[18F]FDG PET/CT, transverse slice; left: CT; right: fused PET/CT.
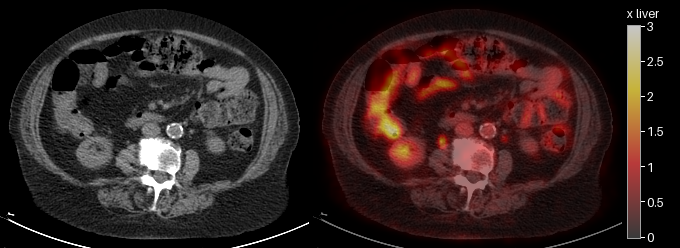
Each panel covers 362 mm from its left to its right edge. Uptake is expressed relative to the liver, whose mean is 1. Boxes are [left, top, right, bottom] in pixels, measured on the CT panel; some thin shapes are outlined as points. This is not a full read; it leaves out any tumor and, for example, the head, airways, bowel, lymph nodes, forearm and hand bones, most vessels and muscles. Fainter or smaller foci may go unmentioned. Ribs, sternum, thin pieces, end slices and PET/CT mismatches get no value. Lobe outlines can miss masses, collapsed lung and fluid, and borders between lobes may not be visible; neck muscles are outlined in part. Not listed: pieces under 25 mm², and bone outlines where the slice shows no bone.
Abdominal level.
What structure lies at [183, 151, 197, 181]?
Left psoas muscle, about 0.3 x liver.
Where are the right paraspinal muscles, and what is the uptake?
At [100, 186, 149, 213]; about 0.3 x liver.
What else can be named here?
Right kidney: [76, 136, 111, 167]; about 1.3 x liver
Left kidney: [207, 137, 224, 153]
Left paraspinal muscles: [160, 193, 208, 217]; about 0.3 x liver
Vertebra: [139, 140, 179, 175] and outline 147,177 152,178 158,184 174,178 178,185 173,184 170,188 163,187 158,193 153,208 155,189 152,185 142,181; about 0.7 x liver
Aorta: [166, 123, 183, 137]
IVC: [141, 123, 160, 136]
Right psoas muscle: [116, 146, 135, 172]; about 0.4 x liver
There is also increased uptake at [69, 118, 84, 136] (up to 2.7 x liver).